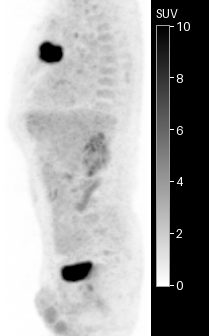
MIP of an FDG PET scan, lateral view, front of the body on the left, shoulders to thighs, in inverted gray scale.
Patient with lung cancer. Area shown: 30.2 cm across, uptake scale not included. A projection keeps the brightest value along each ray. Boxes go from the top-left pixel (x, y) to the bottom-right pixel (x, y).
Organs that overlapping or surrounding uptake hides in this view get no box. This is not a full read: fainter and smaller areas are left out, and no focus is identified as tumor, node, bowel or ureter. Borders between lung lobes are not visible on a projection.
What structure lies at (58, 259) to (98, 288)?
Urinary bladder, peak above SUV 10, the top of the scale.
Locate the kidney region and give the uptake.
At (76, 127) to (111, 189); peak SUV 6.1 in this picture.
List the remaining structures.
Liver: (22, 108) to (117, 189); projected value about SUV 2.6
Heart: (27, 70) to (88, 119); peak SUV 3.4 in this picture
Increased uptake at the level of the chest covers (36, 40) to (64, 65) (peak above SUV 10, the top of the scale).
Further increased uptake at (78, 182) to (96, 210) (peak SUV 4.5 in this picture) lies outside the named organs, though on this projection it may overlap them.